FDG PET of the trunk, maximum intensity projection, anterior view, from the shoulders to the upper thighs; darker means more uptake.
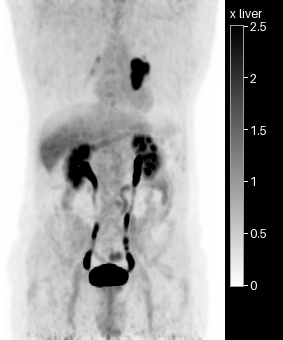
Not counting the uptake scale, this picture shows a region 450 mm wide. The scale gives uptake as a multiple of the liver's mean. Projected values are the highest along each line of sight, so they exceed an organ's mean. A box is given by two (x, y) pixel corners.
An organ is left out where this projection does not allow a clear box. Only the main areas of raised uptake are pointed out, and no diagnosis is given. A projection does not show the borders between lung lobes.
Organs that stand out:
Liver: (38, 114)-(143, 185); around 1.2 on the scale as projected
Left kidney: (126, 132)-(162, 190); peak above the display maximum of 2.5 x liver
Right kidney: (61, 139)-(95, 195); peak above the display maximum of 2.5 x liver
Bladder: (87, 254)-(134, 293); peak above the display maximum of 2.5 x liver
An area of increased uptake lies in the left lung field, in or next to the lower lobe of the left lung, covering (128, 58)-(149, 90); peak above the display maximum of 2.5 x liver.
Further increased uptake at (83, 249)-(91, 270), (123, 212)-(129, 230), (91, 224)-(98, 239) and (122, 237)-(128, 250) (brightest of these: peak above the display maximum of 2.5 x liver) lies outside the named organs, though on this projection it may overlap them. There is also increased uptake at (125, 252)-(132, 259) on this projection (peak above the display maximum of 2.5 x liver).